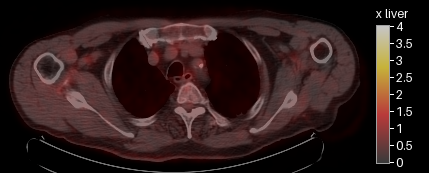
[18F]FDG PET/CT, axial slice; fused image.
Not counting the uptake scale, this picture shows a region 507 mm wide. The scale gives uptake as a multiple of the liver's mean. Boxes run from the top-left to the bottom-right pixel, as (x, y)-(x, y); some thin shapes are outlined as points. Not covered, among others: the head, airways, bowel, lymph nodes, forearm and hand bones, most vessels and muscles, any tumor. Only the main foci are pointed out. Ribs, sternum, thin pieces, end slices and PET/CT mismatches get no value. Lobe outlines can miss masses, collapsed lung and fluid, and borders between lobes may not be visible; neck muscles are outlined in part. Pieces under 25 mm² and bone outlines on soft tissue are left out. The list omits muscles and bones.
Thoracic level.
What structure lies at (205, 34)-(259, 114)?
Left upper lobe, mean uptake 0.2 times the liver's.
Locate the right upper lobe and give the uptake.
At (113, 41)-(173, 117); mean uptake 0.3 times the liver's.
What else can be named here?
Left lower lobe: (222, 111)-(235, 117)